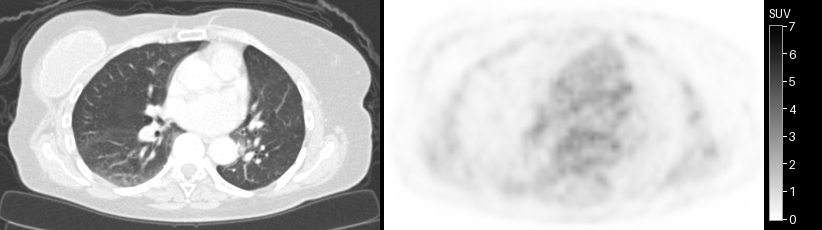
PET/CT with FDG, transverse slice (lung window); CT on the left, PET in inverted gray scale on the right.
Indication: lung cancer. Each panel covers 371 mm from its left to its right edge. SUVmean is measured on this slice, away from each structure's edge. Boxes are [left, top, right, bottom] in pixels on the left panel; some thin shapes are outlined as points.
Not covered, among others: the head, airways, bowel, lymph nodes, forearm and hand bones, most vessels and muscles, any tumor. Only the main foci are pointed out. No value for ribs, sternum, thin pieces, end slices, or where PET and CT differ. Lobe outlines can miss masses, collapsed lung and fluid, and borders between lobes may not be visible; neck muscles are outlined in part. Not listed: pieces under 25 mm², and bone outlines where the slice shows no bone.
The slice passes through the chest.
The lower lobe of the left lung is at [216, 127, 304, 189], mean SUV 0.6. Lower lobe of the right lung, [79, 122, 184, 186], mean SUV 0.7. Middle lobe of the right lung: [124, 82, 169, 129]. The upper lobe of the left lung is at [239, 45, 304, 132], mean SUV 0.5. Upper lobe of the right lung, [71, 41, 207, 151], mean SUV 0.4. Left atrium [179, 93, 238, 132]: mean SUV 1.8. Aorta [179, 58, 213, 89] and [208, 136, 236, 165]: mean SUV 1.7. Right ventricular outflow tract where it becomes the main pulmonary artery [211, 47, 238, 78]: mean SUV 1.5. Left paraspinal muscles [193, 184, 223, 203]: mean SUV 0.9. The right paraspinal muscles are at [153, 184, 183, 203], mean SUV 0.9. The left scapula is at [294, 143, 333, 180]. Right scapula at [43, 144, 87, 183]. Sternum: [178, 29, 205, 39]. Vertebrae (parts of two levels): [173, 133, 204, 177] and [160, 179, 166, 185] and [180, 182, 195, 195]. The right ribs are at [121, 43, 132, 50] and [70, 85, 81, 101] and [63, 115, 70, 126] and [65, 136, 75, 152] and outline 171,157 173,164 157,185 129,194 116,191 150,181 162,171 and [79, 161, 92, 180]. Left ribs: [245, 37, 267, 52] and [297, 84, 309, 101] and [305, 112, 312, 128] and [296, 149, 304, 166] and outline 206,158 224,181 250,194 238,195 220,189 204,167 203,163 and [274, 167, 296, 189].